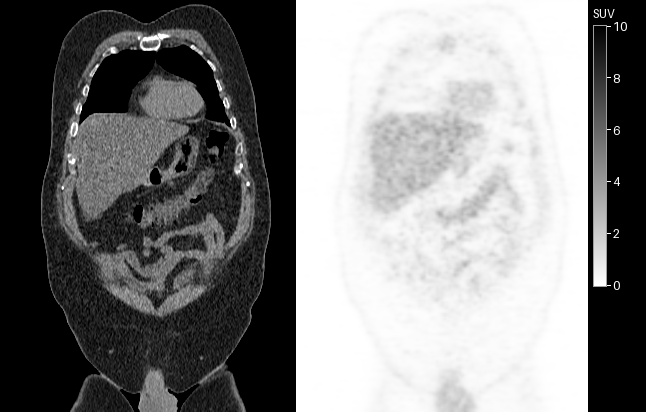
FDG PET/CT, coronal view; CT on the left, PET in inverted gray scale on the right.
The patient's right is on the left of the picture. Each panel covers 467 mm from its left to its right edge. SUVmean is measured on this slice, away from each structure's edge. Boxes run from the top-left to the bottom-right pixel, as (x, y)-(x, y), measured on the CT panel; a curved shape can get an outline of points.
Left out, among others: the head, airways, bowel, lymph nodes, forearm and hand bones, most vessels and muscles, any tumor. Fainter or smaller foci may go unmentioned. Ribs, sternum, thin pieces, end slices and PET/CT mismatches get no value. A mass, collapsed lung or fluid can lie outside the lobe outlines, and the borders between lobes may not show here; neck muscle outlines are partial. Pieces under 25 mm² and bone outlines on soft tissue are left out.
The plane lies in the front part of the trunk.
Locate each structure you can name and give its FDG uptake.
| Structure | Location | Uptake |
|---|---|---|
| liver | (73, 112)-(187, 220) | SUVmean 2.4 |
| right middle lobe | (80, 81)-(136, 121) | SUVmean 0.4 |
| left upper lobe | outline (182, 45) (196, 52) (210, 67) (215, 87) (217, 88) (217, 96) (222, 101) (223, 111) (229, 124) (224, 121) (208, 119) (206, 117) (207, 103) (199, 86) (194, 81) (183, 78) (158, 63) (157, 52) (164, 49) (176, 49) | SUVmean 0.5 |
| right upper lobe | (89, 51)-(154, 91) | SUVmean 0.4 |
| stomach | (141, 137)-(198, 186) | SUVmean 0.8 |
| myocardium | (169, 81)-(203, 117) | SUVmean 1.4 |
| left ventricle | (176, 86)-(198, 111) | SUVmean 1.5 |
| right ventricle | (140, 75)-(176, 119) | SUVmean 1.5 |
| sternum | (140, 36)-(159, 50) | - |
| right ribs | (104, 49)-(111, 55) and (91, 66)-(96, 78) and (84, 86)-(87, 95) and (76, 103)-(81, 113) and (71, 124)-(76, 136) | - |
| left ribs | (191, 47)-(201, 53) and (208, 60)-(214, 70) and (216, 81)-(219, 91) and (223, 97)-(227, 108) and (230, 118)-(234, 128) and (236, 144)-(241, 151) | - |